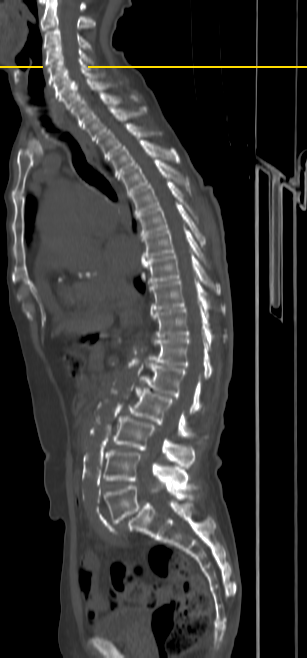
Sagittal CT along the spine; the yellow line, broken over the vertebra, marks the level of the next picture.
The slice is at C5.
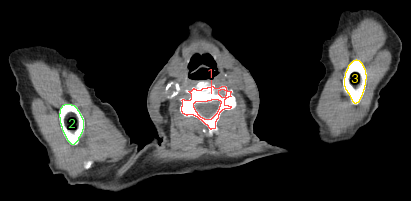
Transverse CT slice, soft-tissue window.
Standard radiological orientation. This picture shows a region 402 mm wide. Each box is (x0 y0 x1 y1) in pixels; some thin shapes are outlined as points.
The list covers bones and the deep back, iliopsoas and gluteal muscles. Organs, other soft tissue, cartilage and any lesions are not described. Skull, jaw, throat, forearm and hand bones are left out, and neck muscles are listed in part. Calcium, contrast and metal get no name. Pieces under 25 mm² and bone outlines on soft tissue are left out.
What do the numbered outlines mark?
1: C5
2: right humerus
3: left humerus
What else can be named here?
Part of C6: (225 97 233 105)